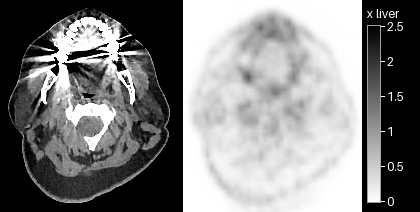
[18F]FDG PET/CT, axial view; CT on the left, PET in inverted gray scale on the right.
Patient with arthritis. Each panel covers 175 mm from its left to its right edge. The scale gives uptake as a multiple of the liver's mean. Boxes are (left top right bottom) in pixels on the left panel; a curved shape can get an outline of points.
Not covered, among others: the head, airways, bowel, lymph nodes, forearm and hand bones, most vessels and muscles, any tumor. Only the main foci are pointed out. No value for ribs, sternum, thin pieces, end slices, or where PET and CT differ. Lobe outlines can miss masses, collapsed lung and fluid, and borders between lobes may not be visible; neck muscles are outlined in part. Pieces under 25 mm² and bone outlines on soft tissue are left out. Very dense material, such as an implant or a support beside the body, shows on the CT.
Level of the upper cervical spine.
Cervical vertebrae (parts of two levels) (67 103 114 151) and (66 107 69 115): mean uptake 0.6 times the liver's.